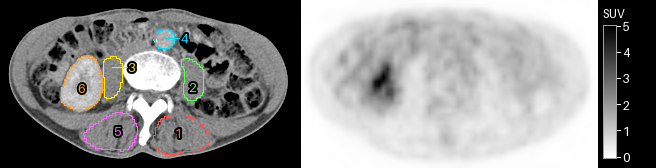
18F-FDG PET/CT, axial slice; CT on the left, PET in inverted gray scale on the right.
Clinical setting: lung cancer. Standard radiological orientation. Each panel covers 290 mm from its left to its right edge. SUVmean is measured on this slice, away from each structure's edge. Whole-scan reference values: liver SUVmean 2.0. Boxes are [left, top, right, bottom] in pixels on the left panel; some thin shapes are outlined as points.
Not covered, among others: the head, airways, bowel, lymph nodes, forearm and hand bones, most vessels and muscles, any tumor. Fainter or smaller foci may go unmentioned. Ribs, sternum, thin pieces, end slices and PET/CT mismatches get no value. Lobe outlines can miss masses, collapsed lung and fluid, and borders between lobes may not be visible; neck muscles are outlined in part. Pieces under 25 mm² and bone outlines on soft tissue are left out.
Abdominal level.
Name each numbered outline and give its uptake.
1: left deep back muscles, SUVmean about 0.6
2: left psoas, SUVmean about 0.8
3: right psoas, SUVmean about 0.7
4: aorta, SUVmean about 1.4, below the liver
5: right deep back muscles, SUVmean about 0.5
6: right kidney, SUVmean about 2.9, above the liver
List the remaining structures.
Vertebrae (parts of two levels): [123, 50, 180, 89] and [127, 93, 136, 109] and [166, 95, 172, 111] and outline 138,98 142,98 149,107 158,99 166,104 166,108 149,123 148,138 143,145 140,143 140,132 144,118 133,108 133,101; SUVmean about 1.4
Increased uptake in or close to the right kidney lies at [73, 68, 86, 88]; peak over SUV 5, where the scale ends.